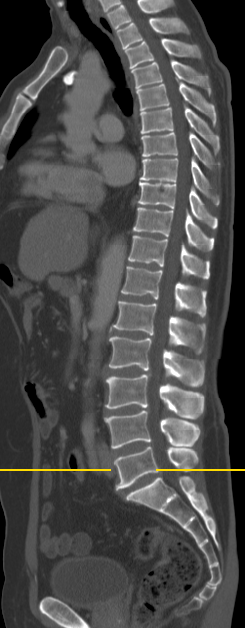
Sagittal CT along the spine; the yellow line, broken over the vertebra, marks the level of the next picture.
The line crosses the L5 vertebral body.
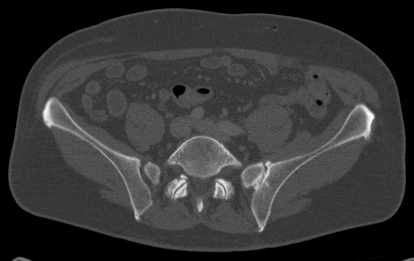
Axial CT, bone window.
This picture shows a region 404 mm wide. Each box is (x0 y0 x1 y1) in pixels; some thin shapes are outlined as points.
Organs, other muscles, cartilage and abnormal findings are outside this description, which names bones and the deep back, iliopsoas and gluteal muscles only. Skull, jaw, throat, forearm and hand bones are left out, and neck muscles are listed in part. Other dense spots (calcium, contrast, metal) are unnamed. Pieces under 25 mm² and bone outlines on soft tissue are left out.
L5 vertebra: (168 137 239 177) and (214 183 227 199) and (174 184 185 199) and (197 198 202 211). The left ilium is at outline 357,103 366,104 375,115 369,139 360,137 342,143 300,165 279,187 264,228 257,231 259,227 251,211 251,198 254,186 266,171 266,161 276,163 322,146 339,131. Right ilium at outline 53,95 73,120 94,138 117,152 138,158 139,174 149,187 152,200 152,205 139,220 134,217 128,190 116,167 90,143 72,132 43,122 43,106. The sacrum is at (240 161 265 188) and (143 161 161 183). The left deep back muscles are at (208 203 250 231). Right deep back muscles at (150 197 195 228). The left gluteus maximus is at (279 200 309 214). Right gluteus maximus: (97 190 122 202). Left gluteus medius at outline 351,141 359,141 361,151 342,176 290,202 277,203 283,187 303,167. Right gluteus medius at outline 54,130 72,135 99,153 118,173 125,190 124,199 104,183 69,165 53,140. The left iliopsoas is at (245 106 346 157). The right psoas is at (126 104 162 145). The right iliacus is at outline 77,118 101,127 124,141 132,151 122,151 108,145 91,134.